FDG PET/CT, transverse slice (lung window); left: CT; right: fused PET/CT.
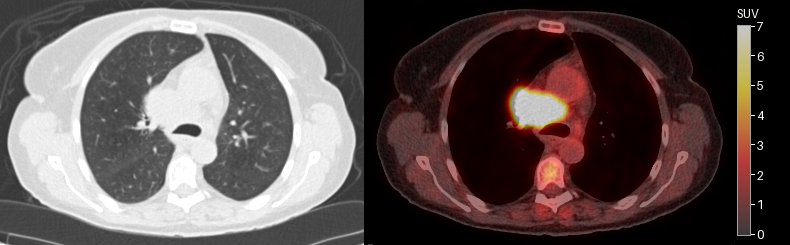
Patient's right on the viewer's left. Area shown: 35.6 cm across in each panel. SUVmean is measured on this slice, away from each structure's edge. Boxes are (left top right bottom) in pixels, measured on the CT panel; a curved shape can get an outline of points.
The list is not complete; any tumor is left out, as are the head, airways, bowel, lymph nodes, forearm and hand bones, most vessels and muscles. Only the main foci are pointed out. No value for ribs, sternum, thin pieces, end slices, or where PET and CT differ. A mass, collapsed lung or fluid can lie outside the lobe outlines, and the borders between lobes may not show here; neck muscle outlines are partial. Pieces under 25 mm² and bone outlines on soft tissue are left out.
Chest.
Left lower lobe, (202 159 269 200), SUVmean 0.4. Right lower lobe (96 145 173 203): SUVmean 0.4. The left upper lobe is at (205 33 292 184), SUVmean 0.3. Right upper lobe (81 31 203 178): SUVmean 0.3. Aorta, (179 67 218 101) and (191 138 215 163), SUVmean 1.9. Left deep back muscles (191 204 223 220): SUVmean 1.4. Right deep back muscles (148 205 183 221): SUVmean 1.6. Left scapula at (273 151 319 206). Right scapula: outline 51,156 57,156 60,159 70,184 83,197 98,205 101,208 100,211 71,189 64,174 51,165 49,161. The sternum is at (171 20 196 32). The vertebra is at (170 158 195 189) and (167 193 203 210), SUVmean 3.3. Right ribs: (82 64 95 87) and (74 121 80 141) and (79 161 89 180) and (101 196 121 212). Left ribs at (275 70 290 95) and (293 125 300 146) and (282 161 292 180) and (245 196 267 209).
An area of increased uptake lies in the chest, right of the midline, next to the right upper lobe and the aorta, covering (140 86 200 128); peak above SUV 7, the top of the scale.